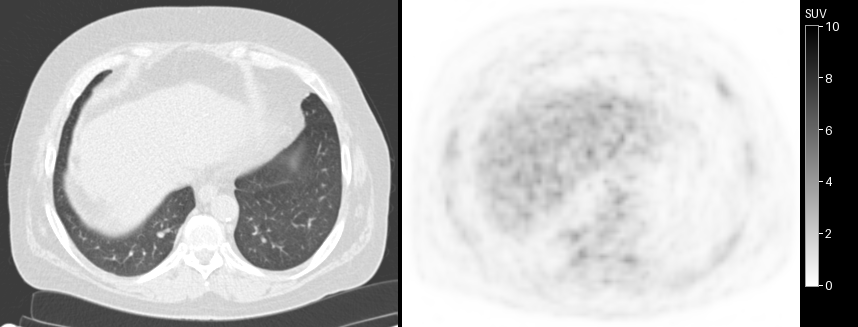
[18F]FDG PET/CT, axial slice (lung window); left: CT; right: PET, darker meaning more uptake.
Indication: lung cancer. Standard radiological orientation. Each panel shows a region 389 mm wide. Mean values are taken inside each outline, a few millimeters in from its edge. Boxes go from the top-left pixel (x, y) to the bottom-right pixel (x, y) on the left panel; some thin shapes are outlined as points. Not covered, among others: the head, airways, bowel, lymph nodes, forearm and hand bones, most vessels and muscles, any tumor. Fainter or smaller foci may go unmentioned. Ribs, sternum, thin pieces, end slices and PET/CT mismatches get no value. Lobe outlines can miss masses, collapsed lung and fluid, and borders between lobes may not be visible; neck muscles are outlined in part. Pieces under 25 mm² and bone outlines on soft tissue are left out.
Level of the lung bases and upper abdomen.
Liver (76, 84) to (249, 225): SUVmean 2.2. The left lower lobe is at (233, 121) to (342, 269), SUVmean 0.5, well below the liver. Right lower lobe, outline (76, 99) (86, 101) (72, 130) (65, 183) (72, 205) (87, 223) (110, 233) (125, 232) (139, 224) (167, 193) (186, 186) (192, 189) (194, 208) (177, 230) (171, 251) (159, 265) (143, 274) (116, 275) (90, 262) (73, 243) (56, 212) (53, 202) (56, 156) (64, 124), SUVmean 0.7, well below the liver. Right middle lobe: (78, 70) to (111, 100). The left upper lobe is at (301, 93) to (332, 126). Myocardium: (238, 150) to (251, 163). Aorta (210, 195) to (237, 220): SUVmean 1.7, below the liver. Inferior vena cava (167, 166) to (194, 183): SUVmean 1.6, below the liver. The left deep back muscles are at (212, 270) to (262, 297), SUVmean 1.1. The right deep back muscles are at (147, 269) to (202, 299), SUVmean 1.0. The vertebrae (parts of two levels) are at (187, 216) to (214, 229) and (184, 253) to (197, 262) and (212, 253) to (220, 262) and (184, 259) to (222, 277). Right ribs: (46, 149) to (55, 175) and outline (47, 207) (57, 216) (68, 239) (72, 254) (82, 265) (72, 257) (59, 240) (47, 215) and outline (180, 244) (184, 246) (185, 251) (174, 266) (148, 279) (141, 279) (167, 260). Left ribs at (312, 83) to (331, 103) and (341, 146) to (349, 185) and outline (341, 223) (339, 238) (322, 262) (296, 279) (289, 279) (310, 265) (313, 256) and outline (225, 243) (229, 244) (232, 252) (239, 259) (261, 272) (262, 275) (234, 267) (222, 253) (221, 250).